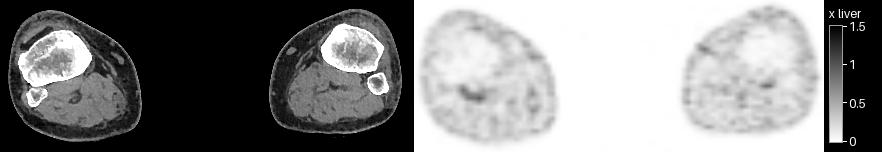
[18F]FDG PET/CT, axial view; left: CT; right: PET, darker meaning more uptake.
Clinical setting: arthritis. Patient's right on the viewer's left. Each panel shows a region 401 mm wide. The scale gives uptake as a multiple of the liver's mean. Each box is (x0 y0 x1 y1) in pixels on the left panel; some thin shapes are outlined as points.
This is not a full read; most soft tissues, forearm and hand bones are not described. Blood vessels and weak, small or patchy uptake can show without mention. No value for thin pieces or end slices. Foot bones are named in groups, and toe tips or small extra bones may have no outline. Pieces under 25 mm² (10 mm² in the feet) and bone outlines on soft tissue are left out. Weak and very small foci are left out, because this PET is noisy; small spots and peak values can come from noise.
Level of the knees.
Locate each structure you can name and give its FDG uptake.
[{"structure": "left fibula", "location": "(367 73 388 94)", "uptake": "mean uptake 0.1 times the liver's"}, {"structure": "right fibula", "location": "(25 86 47 106)", "uptake": "mean uptake 0.2 times the liver's"}, {"structure": "left tibia", "location": "(321 23 385 72)", "uptake": "mean uptake 0.1 times the liver's"}, {"structure": "right tibia", "location": "(18 29 91 85)", "uptake": "mean uptake 0.1 times the liver's"}]